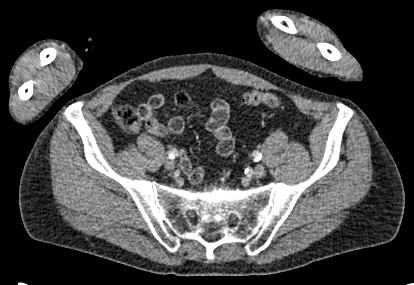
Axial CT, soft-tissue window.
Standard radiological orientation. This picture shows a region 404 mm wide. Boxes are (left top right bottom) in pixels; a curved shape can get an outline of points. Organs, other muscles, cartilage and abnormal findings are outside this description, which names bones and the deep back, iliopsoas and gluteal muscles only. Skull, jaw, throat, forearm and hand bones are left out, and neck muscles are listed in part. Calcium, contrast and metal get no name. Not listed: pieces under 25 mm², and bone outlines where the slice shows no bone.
The slice passes through the pelvis.
Left iliac bone: outline 339,104 349,107 352,116 342,130 335,165 299,193 270,242 258,253 248,253 246,246 256,239 265,215 270,213 276,192 274,186 298,183 319,166 336,128. Right iliac bone at outline 74,103 82,104 82,117 104,159 125,177 153,184 153,200 161,212 170,246 176,246 173,251 154,236 131,193 88,162 82,137 65,114. Sacrum: (154 184 275 259). Left paraspinal muscles: (217 246 241 260). Right paraspinal muscles: (180 241 204 260). Left gluteus maximus at outline 334,217 342,220 330,233 279,259 260,259 288,235. Right gluteus maximus at outline 63,212 87,215 133,230 155,241 164,252 164,259 151,259 77,228 63,217. Left gluteus medius at outline 360,135 369,149 369,180 361,196 295,228 280,231 303,198 347,165. The right gluteus medius is at (49 140 141 223). Left gluteus minimus at outline 350,121 356,130 355,142 344,166 330,176 339,162 343,130. Right gluteus minimus at outline 66,127 75,132 85,160 119,189 109,188 86,176 74,165 66,151. Left iliopsoas muscle at (262 113 336 182). Right iliopsoas muscle: (93 126 162 177).